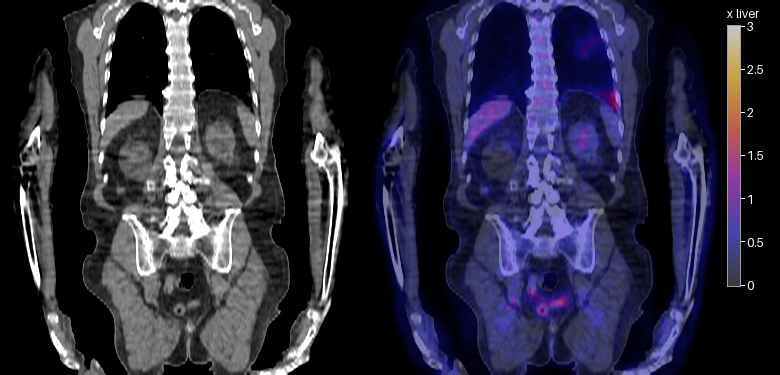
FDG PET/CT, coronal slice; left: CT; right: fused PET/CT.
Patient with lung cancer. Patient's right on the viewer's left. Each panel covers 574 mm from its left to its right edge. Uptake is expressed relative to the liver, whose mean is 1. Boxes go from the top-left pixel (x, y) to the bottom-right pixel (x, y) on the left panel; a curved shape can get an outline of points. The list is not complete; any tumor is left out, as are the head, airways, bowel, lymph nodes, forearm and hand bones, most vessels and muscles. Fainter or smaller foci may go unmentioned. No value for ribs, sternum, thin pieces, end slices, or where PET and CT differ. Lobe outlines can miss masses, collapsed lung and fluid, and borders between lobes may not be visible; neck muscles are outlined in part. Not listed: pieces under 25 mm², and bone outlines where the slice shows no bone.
The plane lies in the back part of the trunk.
| Structure | Location | Uptake |
|---|---|---|
| left kidney | (206, 122) to (235, 158) | mean uptake 0.8 times the liver's |
| right kidney | (122, 147) to (138, 158) and (140, 147) to (143, 149) | - |
| liver | (101, 100) to (148, 146) | mean uptake on this slice 0.9 times the whole liver's mean |
| left lower lobe | (189, 6) to (250, 105) | mean uptake 0.4 times the liver's |
| right lower lobe | (106, 6) to (167, 115) | mean uptake 0.3 times the liver's |
| right upper lobe | (132, 3) to (147, 8) | - |
| spleen | (237, 106) to (255, 146) | - |
| left deep back muscles | (181, 0) to (184, 2) | - |
| right deep back muscles | (155, 203) to (161, 211) and (167, 0) to (171, 2) | - |
| left gluteus maximus | (203, 253) to (267, 368) | mean uptake 0.3 times the liver's |
| right gluteus maximus | (102, 259) to (177, 368) | mean uptake 0.4 times the liver's |
| left gluteus medius | (232, 219) to (250, 268) | mean uptake 0.2 times the liver's |
| right gluteus medius | (112, 222) to (134, 268) | mean uptake 0.3 times the liver's |
| right psoas | (158, 144) to (162, 161) | - |
| left ilium | (214, 209) to (240, 271) | mean uptake 0.6 times the liver's |
| right ilium | outline (127, 212) (128, 216) (135, 216) (136, 221) (144, 228) (144, 240) (148, 247) (152, 269) (150, 274) (139, 274) (136, 261) (135, 234) (131, 225) (122, 218) (122, 216) (127, 215) | mean uptake 0.6 times the liver's |
| sacrum and coccyx | (146, 228) to (217, 271) and (188, 325) to (191, 330) | mean uptake 0.6 times the liver's |
| left humerus | (311, 134) to (328, 165) | mean uptake 0.3 times the liver's |
| right humerus | (30, 128) to (39, 146) | - |
| left scapula | outline (232, 0) (238, 0) (240, 6) (245, 6) (246, 9) (250, 9) (250, 15) (252, 16) (251, 21) (254, 25) (258, 25) (260, 28) (260, 33) (253, 33) (248, 12) (244, 11) (243, 8) (238, 8) (238, 6) (235, 5) | - |
| right scapula | outline (117, 0) (120, 0) (119, 5) (116, 5) (115, 8) (108, 9) (105, 18) (103, 19) (104, 24) (100, 36) (95, 36) (95, 28) (100, 28) (103, 24) (102, 16) (104, 15) (104, 12) (108, 6) (113, 6) | - |
| vertebrae (parts of 14 levels) | (173, 0) to (178, 5) and (157, 0) to (173, 8) and (177, 0) to (195, 11) and (167, 16) to (186, 33) and (168, 34) to (188, 49) and (169, 50) to (190, 61) and (170, 62) to (192, 77) and (168, 78) to (193, 93) and (165, 94) to (194, 111) and (163, 112) to (194, 133) and (164, 134) to (173, 149) and (185, 134) to (189, 149) and (180, 153) to (196, 180) and (163, 156) to (175, 183) and (163, 172) to (172, 186) and (186, 172) to (208, 183) and (147, 181) to (155, 190) and (171, 181) to (190, 202) and (191, 191) to (196, 202) and (165, 194) to (170, 202) and (172, 200) to (196, 218) and (161, 206) to (178, 227) and (188, 206) to (202, 227) and (151, 216) to (156, 221) | mean uptake 0.7 times the liver's |
| right ribs | (146, 0) to (156, 5) and (115, 9) to (126, 21) and (163, 16) to (167, 24) and (109, 34) to (114, 43) and (105, 53) to (110, 61) and (105, 72) to (108, 83) and (103, 94) to (106, 105) and (101, 119) to (104, 133) and (99, 153) to (102, 161) and (103, 175) to (106, 183) | - |
| left ribs | outline (198, 0) (214, 0) (215, 3) (220, 3) (221, 6) (226, 6) (227, 9) (231, 9) (234, 18) (232, 18) (231, 15) (227, 15) (227, 12) (222, 11) (221, 8) (217, 8) (216, 5) (199, 5) and (185, 12) to (190, 24) and (238, 28) to (244, 43) and (244, 50) to (250, 61) and (249, 69) to (253, 80) and (253, 91) to (257, 105) and (256, 122) to (260, 136) and (255, 150) to (258, 161) and (248, 175) to (251, 180) | - |
There is a focus of increased uptake in the chest, left of the midline, next to the left lower lobe and a left rib (peak uptake 1.5 times the liver's mean), at (250, 94) to (253, 105).